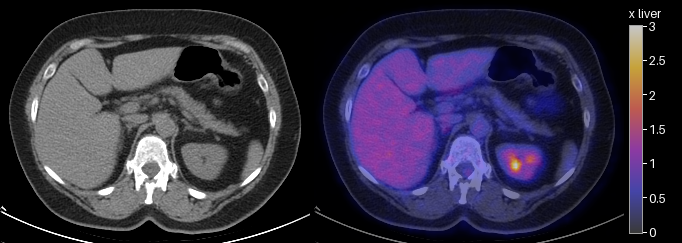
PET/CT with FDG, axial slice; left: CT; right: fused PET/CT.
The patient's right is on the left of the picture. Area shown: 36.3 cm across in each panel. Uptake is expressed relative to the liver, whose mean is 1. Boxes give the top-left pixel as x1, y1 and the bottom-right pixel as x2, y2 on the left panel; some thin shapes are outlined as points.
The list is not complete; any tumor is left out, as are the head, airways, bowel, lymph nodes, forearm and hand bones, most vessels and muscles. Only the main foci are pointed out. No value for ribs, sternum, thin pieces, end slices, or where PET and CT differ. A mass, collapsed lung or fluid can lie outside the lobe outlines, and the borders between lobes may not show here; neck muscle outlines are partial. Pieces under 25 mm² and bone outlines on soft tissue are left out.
Abdomen.
Structures:
- Left adrenal gland: x1=182 y1=118 x2=200 y2=130
- Right adrenal gland: x1=119 y1=123 x2=135 y2=137
- Left kidney: x1=181 y1=143 x2=226 y2=179; mean uptake 1.3 times the liver's
- Liver: x1=36 y1=47 x2=181 y2=188; here 1.0 times the whole liver's mean
- Pancreas: outline 168,86 177,86 184,90 192,99 203,103 206,110 217,120 230,123 239,134 226,134 203,128 180,106 174,96 162,92; mean uptake 0.5 times the liver's
- Spleen: x1=242 y1=141 x2=262 y2=175
- Stomach: x1=169 y1=44 x2=241 y2=90; mean uptake 0.2 times the liver's
- Aorta: x1=154 y1=113 x2=175 y2=135; mean uptake 0.7 times the liver's
- Inferior vena cava: x1=125 y1=113 x2=147 y2=124
- Portal and splenic vein: x1=119 y1=102 x2=138 y2=112 and x1=181 y1=109 x2=191 y2=120
- Left deep back muscles: x1=155 y1=185 x2=204 y2=218; mean uptake 0.3 times the liver's
- Right deep back muscles: x1=93 y1=183 x2=143 y2=216; mean uptake 0.3 times the liver's
- Vertebrae (parts of two levels): x1=131 y1=137 x2=171 y2=190 and x1=145 y1=181 x2=160 y2=203; mean uptake 0.6 times the liver's
- Right ribs: x1=31 y1=99 x2=36 y2=121 and x1=127 y1=162 x2=131 y2=173 and x1=45 y1=167 x2=62 y2=183 and x1=98 y1=188 x2=113 y2=194
- Left ribs: x1=270 y1=110 x2=275 y2=127 and x1=171 y1=164 x2=176 y2=177 and x1=241 y1=169 x2=259 y2=185 and x1=189 y1=189 x2=204 y2=198
Increased uptake in or close to the left kidney lies at x1=197 y1=159 x2=205 y2=170; peak above 3 times the liver's mean, the top of the scale.